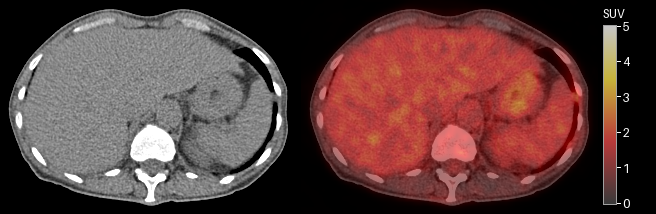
FDG PET/CT, axial slice; left: CT; right: fused PET/CT.
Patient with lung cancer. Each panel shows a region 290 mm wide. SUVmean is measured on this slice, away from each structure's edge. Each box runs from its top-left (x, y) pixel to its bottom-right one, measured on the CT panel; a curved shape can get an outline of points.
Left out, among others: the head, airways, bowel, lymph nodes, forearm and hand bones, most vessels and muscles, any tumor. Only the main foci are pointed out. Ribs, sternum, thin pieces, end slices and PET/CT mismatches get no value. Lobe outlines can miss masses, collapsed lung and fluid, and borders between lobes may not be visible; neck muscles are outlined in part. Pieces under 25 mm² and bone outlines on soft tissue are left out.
Level of the lung bases and upper abdomen.
Left kidney at (184, 138) to (209, 163). The liver is at (25, 26) to (235, 167), mean SUV 1.8. Lower lobe of the left lung: outline (241, 49) (249, 49) (261, 61) (268, 72) (272, 90) (255, 64) (236, 53) and (244, 151) to (261, 167) and (267, 121) to (274, 140). Spleen, (198, 81) to (271, 165), mean SUV 1.7. The stomach with its contents is at (192, 71) to (241, 119), mean SUV 2.1. Aorta (156, 103) to (181, 126): mean SUV 1.5. The IVC is at (124, 104) to (141, 119). Left paraspinal muscles (158, 177) to (215, 199): mean SUV 0.7. Right paraspinal muscles, (96, 175) to (144, 197), mean SUV 0.8. Vertebra: (130, 126) to (174, 160) and (138, 174) to (164, 200). Right ribs at (30, 55) to (41, 68) and (19, 87) to (24, 97) and (16, 112) to (21, 126) and (31, 147) to (44, 163) and (105, 169) to (119, 175) and (65, 174) to (81, 182). The left ribs are at (253, 49) to (268, 62) and (273, 81) to (280, 94) and (276, 114) to (280, 128) and (256, 147) to (269, 163) and (186, 173) to (197, 177) and (221, 175) to (234, 182).